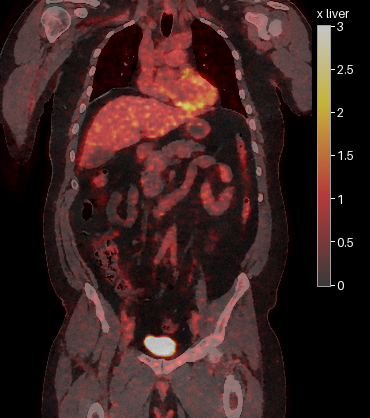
[18F]FDG PET/CT, coronal reformat; fused image.
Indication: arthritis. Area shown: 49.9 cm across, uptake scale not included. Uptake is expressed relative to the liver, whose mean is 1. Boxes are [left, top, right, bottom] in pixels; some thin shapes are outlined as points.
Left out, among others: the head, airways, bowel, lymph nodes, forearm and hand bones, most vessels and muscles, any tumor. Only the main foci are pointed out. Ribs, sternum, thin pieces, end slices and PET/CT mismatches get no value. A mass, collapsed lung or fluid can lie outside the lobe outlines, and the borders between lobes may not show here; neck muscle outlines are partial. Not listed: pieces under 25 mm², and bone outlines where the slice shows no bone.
The plane lies in the middle of the trunk.
[{"structure": "urinary bladder", "location": "[145, 334, 173, 354]", "uptake": "peak above 3 times the liver's mean, the top of the scale"}, {"structure": "liver", "location": "[79, 95, 195, 168]", "uptake": "here 1.0 times the whole liver's mean"}, {"structure": "left lower lobe", "location": "[222, 105, 245, 114]"}, {"structure": "right middle lobe", "location": "[90, 66, 134, 99]", "uptake": "mean uptake 0.2 times the liver's"}, {"structure": "left upper lobe", "location": "[192, 19, 242, 107]", "uptake": "mean uptake 0.3 times the liver's"}, {"structure": "right upper lobe", "location": "[94, 24, 141, 70]", "uptake": "mean uptake 0.2 times the liver's"}, {"structure": "pancreas", "location": "outline 177,139 192,139 205,145 205,148 198,149 196,152 194,150 189,155 175,153 167,158 160,157 160,177 163,180 163,185 158,193 146,195 143,193 140,173 145,167 147,155 152,150 160,149 161,146", "uptake": "mean uptake 0.5 times the liver's"}, {"structure": "stomach", "location": "[186, 116, 209, 137]", "uptake": "mean uptake 0.5 times the liver's"}, {"structure": "myocardium", "location": "outline 194,74 203,76 208,80 217,91 217,97 215,102 203,109 182,109 173,104 172,96 178,103 185,106 196,106 209,97 209,91 203,83 194,79 186,79", "uptake": "mean uptake 1.4 times the liver's"}, {"structure": "left atrium", "location": "[169, 76, 184, 94] and [157, 73, 165, 83]"}, {"structure": "right atrium", "location": "[139, 73, 166, 100]", "uptake": "mean uptake 0.8 times the liver's"}, {"structure": "left ventricle", "location": "[172, 80, 208, 105]", "uptake": "mean uptake 1.1 times the liver's"}, {"structure": "aorta", "location": "[164, 34, 191, 47] and [169, 228, 172, 233]", "uptake": "mean uptake 0.8 times the liver's"}, {"structure": "left common iliac artery", "location": "[171, 242, 175, 263]"}, {"structure": "left iliac artery", "location": "[191, 310, 196, 318]"}, {"structure": "right common iliac artery", "location": "[154, 238, 170, 263]", "uptake": "mean uptake 0.7 times the liver's"}, {"structure": "right iliac artery", "location": "[121, 310, 126, 323]"}, {"structure": "left external iliac vein", "location": "[188, 317, 196, 334]", "uptake": "mean uptake 0.7 times the liver's"}, {"structure": "right external iliac or femoral vein", "location": "[122, 317, 134, 346]", "uptake": "mean uptake 0.8 times the liver's"}, {"structure": "portal and splenic vein", "location": "[167, 159, 181, 163] and [141, 126, 145, 129]"}, {"structure": "pulmonary artery", "location": "[162, 50, 184, 64]", "uptake": "mean uptake 0.9 times the liver's"}, {"structure": "left gluteus medius", "location": "[238, 290, 255, 349]", "uptake": "mean uptake 0.2 times the liver's"}, {"structure": "right gluteus medius", "location": "[65, 304, 85, 344]", "uptake": "mean uptake 0.2 times the liver's"}, {"structure": "left gluteus minimus", "location": "[227, 303, 241, 352]", "uptake": "mean uptake 0.2 times the liver's"}, {"structure": "right gluteus minimus", "location": "[87, 302, 97, 333]", "uptake": "mean uptake 0.2 times the liver's"}, {"structure": "left iliopsoas", "location": "[196, 282, 235, 334] and [218, 378, 221, 382]", "uptake": "mean uptake 0.2 times the liver's"}, {"structure": "right iliopsoas", "location": "[97, 299, 125, 376]", "uptake": "mean uptake 0.2 times the liver's"}, {"structure": "left ilium, acetabulum and pubic bone", "location": "outline 239,273 245,273 248,279 248,286 230,310 224,325 221,342 212,343 201,358 196,358 192,361 189,359 171,369 169,373 164,373 163,359 168,360 178,357 188,348 193,347 199,340 214,332 222,310 236,291", "uptake": "mean uptake 0.6 times the liver's"}, {"structure": "right ilium", "location": "outline 85,282 92,285 103,310 104,321 107,325 106,332 103,332 93,300 86,294", "uptake": "mean uptake 0.3 times the liver's"}, {"structure": "right pubic bone", "location": "[138, 353, 160, 373]", "uptake": "mean uptake 0.6 times the liver's"}, {"structure": "right clavicle", "location": "[65, 0, 97, 4]"}, {"structure": "left femur", "location": "[222, 369, 242, 417] and [208, 347, 223, 362]", "uptake": "mean uptake 0.3 times the liver's"}, {"structure": "right femur", "location": "[86, 400, 104, 417]", "uptake": "mean uptake 0.2 times the liver's"}, {"structure": "left humerus", "location": "[269, 19, 280, 34]"}, {"structure": "right humerus", "location": "[41, 4, 70, 40]", "uptake": "mean uptake 0.3 times the liver's"}, {"structure": "left scapula", "location": "[246, 11, 270, 39] and [268, 0, 287, 9]", "uptake": "mean uptake 0.5 times the liver's"}, {"structure": "right scapula", "location": "[73, 4, 86, 17] and [46, 0, 62, 4]", "uptake": "mean uptake 0.3 times the liver's"}, {"structure": "right ribs", "location": "[124, 20, 133, 27] and [106, 30, 114, 37] and [94, 49, 100, 57] and [89, 66, 95, 75] and [86, 86, 91, 94] and [80, 104, 84, 113] and [72, 124, 78, 133] and [70, 151, 73, 162] and [71, 180, 76, 188]"}, {"structure": "left ribs", "location": "[200, 19, 210, 24] and [218, 30, 227, 37] and [232, 50, 237, 59] and [235, 70, 240, 79] and [239, 90, 243, 98] and [246, 105, 250, 113] and [249, 120, 254, 129] and [252, 143, 257, 150] and [257, 166, 260, 174] and [258, 194, 262, 200]"}]